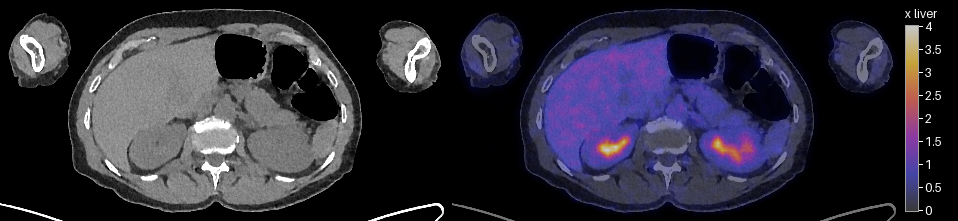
PET/CT with FDG, axial view; CT on the left, PET fused with CT on the right.
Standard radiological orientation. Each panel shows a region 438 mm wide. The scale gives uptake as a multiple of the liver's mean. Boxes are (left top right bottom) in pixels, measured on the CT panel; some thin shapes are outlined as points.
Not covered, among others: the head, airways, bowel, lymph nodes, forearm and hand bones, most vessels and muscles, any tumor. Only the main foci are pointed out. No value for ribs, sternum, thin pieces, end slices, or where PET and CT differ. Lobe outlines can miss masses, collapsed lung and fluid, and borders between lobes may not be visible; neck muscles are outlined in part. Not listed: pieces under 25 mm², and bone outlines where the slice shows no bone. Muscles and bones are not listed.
The slice passes through the abdomen.
The left adrenal is at (241 115 253 122). Left kidney, (247 129 309 171), about 1.7 x liver. Right kidney, (129 124 184 168), about 1.6 x liver. Liver, (92 35 219 169), mean uptake on this slice 1.0 times the whole liver's mean. The pancreas is at (232 84 299 126), about 0.7 x liver. Spleen (312 120 337 159): about 0.7 x liver. Stomach with its contents, (214 32 270 83), about 0.1 x liver. Aorta, (214 100 233 117), about 0.9 x liver. IVC, (178 100 202 117), about 0.8 x liver.
On PET there is increased uptake at (259 137 299 161), in or next to the left kidney (up to 3.6 x liver). On PET there is increased uptake at (145 137 176 157), in or next to the right kidney (peak above the display maximum of 4 x liver).